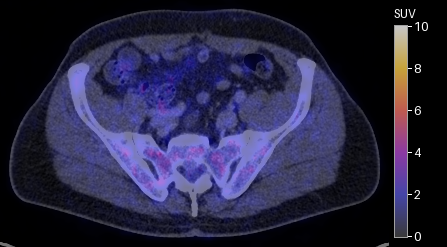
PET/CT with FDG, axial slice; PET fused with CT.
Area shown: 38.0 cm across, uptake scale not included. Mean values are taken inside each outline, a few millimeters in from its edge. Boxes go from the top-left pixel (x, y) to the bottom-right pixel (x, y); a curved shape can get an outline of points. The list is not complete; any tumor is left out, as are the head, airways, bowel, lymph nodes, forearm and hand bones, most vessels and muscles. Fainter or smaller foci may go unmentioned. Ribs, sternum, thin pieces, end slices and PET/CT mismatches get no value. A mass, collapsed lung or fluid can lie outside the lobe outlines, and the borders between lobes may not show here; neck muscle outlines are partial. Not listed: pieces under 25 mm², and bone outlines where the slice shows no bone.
Pelvic level.
Left iliac artery at (235, 90) to (244, 102). The right iliac artery is at (149, 104) to (181, 117). Left iliac vein at (219, 112) to (238, 128). Right iliac vein at (150, 115) to (169, 128). Left deep back muscles (202, 192) to (224, 214): SUVmean 1.0. Right deep back muscles (162, 190) to (188, 214): SUVmean 0.9. Left gluteus maximus (238, 160) to (335, 213): SUVmean 0.8. Right gluteus maximus (53, 155) to (149, 211): SUVmean 0.8. The left gluteus medius is at outline (324, 84) (334, 90) (340, 109) (341, 134) (337, 145) (329, 151) (302, 157) (267, 171) (265, 166) (270, 158) (315, 119) (319, 109) (319, 90), SUVmean 1.0. Right gluteus medius, (45, 101) to (117, 169), SUVmean 0.9. Left gluteus minimus at outline (316, 86) (318, 89) (318, 109) (314, 119) (300, 131) (290, 136) (290, 133) (309, 114). Right gluteus minimus at outline (64, 86) (67, 86) (69, 90) (75, 112) (84, 125) (91, 130) (92, 136) (78, 128) (68, 117) (64, 103). Left iliopsoas (239, 67) to (303, 129): SUVmean 1.0. Right iliopsoas, (85, 81) to (146, 131), SUVmean 1.1. The left ilium is at outline (299, 58) (308, 58) (315, 64) (305, 116) (275, 144) (246, 189) (227, 199) (224, 189) (244, 156) (250, 139) (247, 135) (250, 132) (269, 132) (285, 123) (295, 111) (304, 88), SUVmean 1.9. Right ilium, outline (79, 63) (87, 64) (83, 81) (87, 106) (112, 132) (134, 133) (135, 151) (154, 179) (164, 187) (164, 196) (160, 200) (142, 191) (104, 141) (79, 116) (68, 80) (68, 69), SUVmean 2.0. Sacrum (135, 133) to (248, 214): SUVmean 2.3.